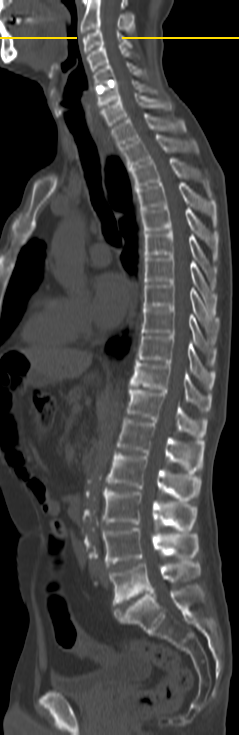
The yellow line on this side view shows where the following axial slice lies.
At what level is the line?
Level: C3.
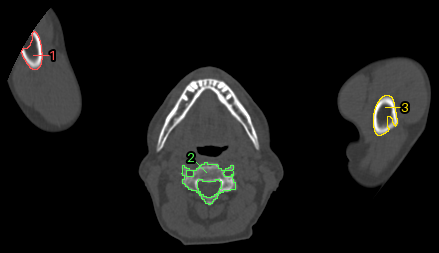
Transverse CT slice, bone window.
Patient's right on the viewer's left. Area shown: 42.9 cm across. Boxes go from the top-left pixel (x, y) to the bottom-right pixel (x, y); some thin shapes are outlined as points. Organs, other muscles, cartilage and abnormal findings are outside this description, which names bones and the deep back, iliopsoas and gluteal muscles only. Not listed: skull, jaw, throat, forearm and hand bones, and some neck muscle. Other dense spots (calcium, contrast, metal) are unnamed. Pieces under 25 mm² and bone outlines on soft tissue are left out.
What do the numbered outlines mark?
1: right humerus
2: C3 vertebra
3: left humerus